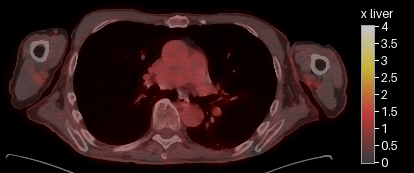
PET/CT with FDG, axial slice; fused image.
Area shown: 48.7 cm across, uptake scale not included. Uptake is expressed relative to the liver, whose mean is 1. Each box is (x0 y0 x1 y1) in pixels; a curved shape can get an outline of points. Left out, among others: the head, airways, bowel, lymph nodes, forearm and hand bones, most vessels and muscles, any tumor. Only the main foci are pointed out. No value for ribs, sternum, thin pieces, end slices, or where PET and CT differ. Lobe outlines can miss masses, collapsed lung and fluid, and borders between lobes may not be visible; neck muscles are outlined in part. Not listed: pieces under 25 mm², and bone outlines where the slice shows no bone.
The slice passes through the chest.
Anatomy and uptake:
- Left lower lobe: (187 108 259 149); mean uptake 0.2 times the liver's
- Right lower lobe: (76 87 176 143); mean uptake 0.2 times the liver's
- Left upper lobe: (187 25 275 121); mean uptake 0.1 times the liver's
- Right upper lobe: (74 23 185 94); mean uptake 0.1 times the liver's
- Aorta: (162 40 187 64) and (181 106 203 126); mean uptake 0.9 times the liver's
- Pulmonary artery: (153 52 205 86) and (216 109 220 115); mean uptake 0.9 times the liver's
- Left deep back muscles: (169 144 197 157); mean uptake 0.5 times the liver's
- Right deep back muscles: (141 142 161 156); mean uptake 0.5 times the liver's
- Left humerus: (310 54 329 74); mean uptake 0.2 times the liver's
- Right humerus: (30 40 48 61); mean uptake 0.2 times the liver's
- Left scapula: outline 281,120 283,122 274,135 260,150 255,150 255,147 261,141 265,132; mean uptake 0.5 times the liver's
- Right scapula: (67 123 87 150); mean uptake 0.4 times the liver's
- Sternum: (167 15 188 27)
- Vertebrae (parts of two levels): (153 102 179 129) and (153 136 181 148) and (162 153 166 158); mean uptake 0.6 times the liver's
- Right ribs: (93 21 115 32) and (69 53 76 75) and (69 93 75 104) and (73 110 82 122) and (82 130 96 146) and (116 141 139 150)
- Left ribs: (241 25 257 36) and (274 58 280 79) and (270 101 277 115) and (257 121 268 135) and (232 141 252 156)